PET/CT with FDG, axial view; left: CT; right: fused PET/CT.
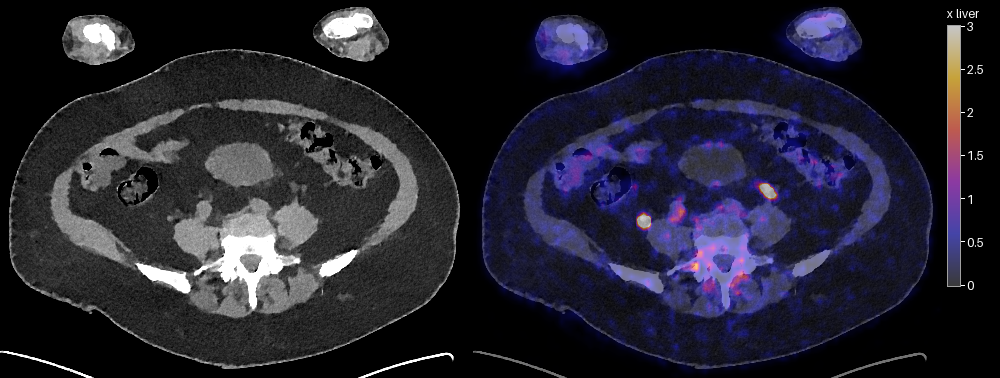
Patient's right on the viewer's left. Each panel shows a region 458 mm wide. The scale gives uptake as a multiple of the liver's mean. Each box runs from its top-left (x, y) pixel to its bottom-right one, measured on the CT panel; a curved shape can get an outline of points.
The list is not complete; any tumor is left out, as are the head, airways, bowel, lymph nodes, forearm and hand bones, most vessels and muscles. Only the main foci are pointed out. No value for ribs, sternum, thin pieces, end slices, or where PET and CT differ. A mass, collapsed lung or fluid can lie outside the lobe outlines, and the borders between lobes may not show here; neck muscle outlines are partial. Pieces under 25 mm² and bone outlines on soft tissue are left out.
Lower abdomen, at the iliac crests.
Bladder, (213, 143) to (266, 182), up to 1.2 x liver. Left iliac artery at (250, 198) to (270, 212). Right iliac artery at (196, 201) to (210, 220). The left paraspinal muscles are at (259, 273) to (315, 311), about 0.4 x liver. The right paraspinal muscles are at (194, 281) to (246, 315), about 0.4 x liver. Left psoas muscle (276, 204) to (315, 244): about 0.4 x liver. The right psoas muscle is at (178, 219) to (217, 255), about 0.4 x liver. Left iliac bone outline (357, 246) (362, 246) (362, 250) (350, 263) (330, 277) (321, 279) (318, 276) (318, 270) (323, 264): about 0.2 x liver. Right iliac bone, outline (131, 258) (166, 272) (184, 275) (191, 284) (191, 293) (182, 293) (162, 280) (149, 279) (137, 271), about 0.4 x liver. The vertebra is at outline (229, 232) (255, 235) (273, 232) (274, 251) (297, 260) (276, 273) (261, 277) (254, 290) (254, 306) (249, 303) (248, 286) (241, 277) (225, 282) (224, 268) (197, 273) (200, 267) (223, 256) (225, 247) (222, 241), about 0.8 x liver.
There is increased uptake outside the named organs at (164, 213) to (177, 228) (peak above the display maximum of 3 x liver). Uptake is also increased at (286, 183) to (303, 198) (peak above the display maximum of 3 x liver).